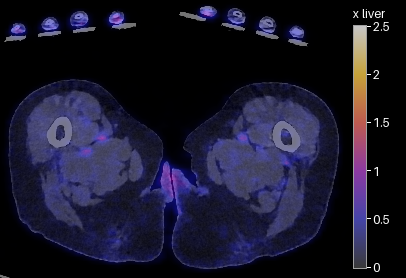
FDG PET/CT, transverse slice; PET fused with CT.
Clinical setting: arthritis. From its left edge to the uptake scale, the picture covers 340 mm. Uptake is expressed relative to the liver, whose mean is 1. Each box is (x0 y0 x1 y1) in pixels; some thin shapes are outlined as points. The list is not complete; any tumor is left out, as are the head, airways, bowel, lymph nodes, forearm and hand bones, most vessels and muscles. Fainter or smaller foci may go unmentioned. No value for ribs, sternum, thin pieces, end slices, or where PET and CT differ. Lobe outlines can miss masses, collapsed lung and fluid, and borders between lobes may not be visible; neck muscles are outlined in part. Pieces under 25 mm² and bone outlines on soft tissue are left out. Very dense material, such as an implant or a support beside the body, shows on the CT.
Level of the upper thighs, below the pelvic bones.
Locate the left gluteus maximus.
At (281 184 299 224).
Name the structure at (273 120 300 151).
Left femur, mean uptake 0.2 times the liver's.
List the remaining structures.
Right gluteus maximus: (58 204 72 218)
Right femur: (47 114 72 147); mean uptake 0.2 times the liver's